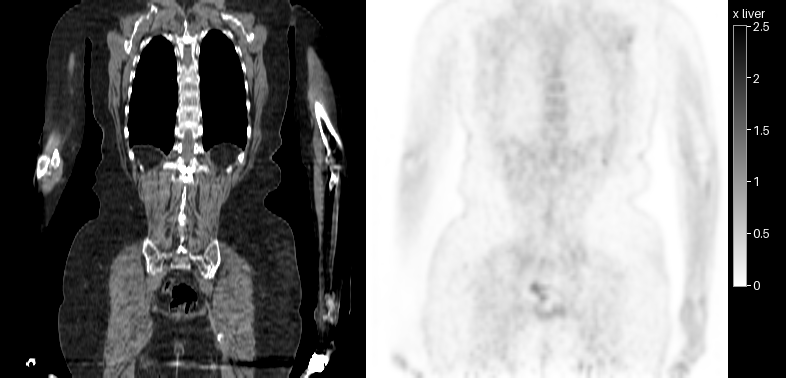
PET/CT with FDG, coronal view; left: CT; right: PET, darker meaning more uptake.
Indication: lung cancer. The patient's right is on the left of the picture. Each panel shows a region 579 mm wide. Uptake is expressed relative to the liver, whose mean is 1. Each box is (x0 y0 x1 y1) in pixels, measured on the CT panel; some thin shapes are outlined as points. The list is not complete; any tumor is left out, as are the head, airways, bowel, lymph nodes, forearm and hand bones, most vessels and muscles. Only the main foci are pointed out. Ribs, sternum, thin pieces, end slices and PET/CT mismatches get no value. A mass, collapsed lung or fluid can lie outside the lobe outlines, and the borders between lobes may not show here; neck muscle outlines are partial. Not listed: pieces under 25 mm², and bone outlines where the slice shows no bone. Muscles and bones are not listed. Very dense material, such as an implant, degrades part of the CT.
The plane lies in the back part of the trunk.
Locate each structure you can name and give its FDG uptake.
| Structure | Location | Uptake |
|---|---|---|
| left lower lobe | (199 28 247 149) | mean uptake 0.2 times the liver's |
| right lower lobe | (128 41 177 152) | mean uptake 0.2 times the liver's |
| right upper lobe | outline 152,37 165,37 165,40 160,40 159,43 155,44 155,46 151,46 150,49 146,49 145,52 143,52 145,47 148,46 149,41 152,40 | - |